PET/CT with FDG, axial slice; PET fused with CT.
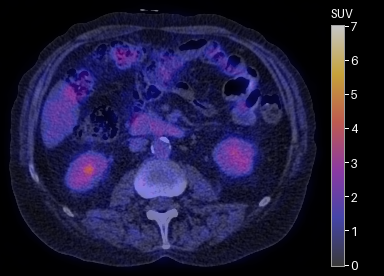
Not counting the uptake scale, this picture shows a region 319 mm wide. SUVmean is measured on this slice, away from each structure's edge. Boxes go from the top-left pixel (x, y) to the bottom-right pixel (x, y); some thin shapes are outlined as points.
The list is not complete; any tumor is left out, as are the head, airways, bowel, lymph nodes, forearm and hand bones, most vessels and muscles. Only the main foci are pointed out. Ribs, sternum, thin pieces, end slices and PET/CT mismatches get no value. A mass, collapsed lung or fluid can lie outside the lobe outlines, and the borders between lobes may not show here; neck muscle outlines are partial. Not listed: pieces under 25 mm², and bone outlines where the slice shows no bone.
Abdomen.
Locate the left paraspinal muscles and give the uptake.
At (173, 212) to (239, 249); mean SUV 0.7.
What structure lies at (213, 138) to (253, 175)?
Left kidney, mean SUV 2.4.
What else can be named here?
Right psoas muscle: (111, 173) to (133, 206); mean SUV 0.8
Vertebra: (134, 173) to (185, 197) and outline (173, 209) (176, 210) (176, 215) (167, 224) (168, 248) (163, 248) (159, 224) (153, 218) (148, 218) (148, 212) (152, 210) (165, 213)
Liver: (40, 81) to (79, 147); mean SUV 1.8
Left rib: (260, 196) to (269, 204)
Right paraspinal muscles: (94, 221) to (158, 249); mean SUV 0.8
IVC: (129, 138) to (147, 151)
Right ribs: (29, 162) to (38, 180) and (63, 207) to (73, 215)
Left psoas muscle: (188, 167) to (215, 200); mean SUV 1.0
Aorta: (151, 136) to (170, 155); mean SUV 1.6
Right kidney: (65, 150) to (107, 191); mean SUV 2.5